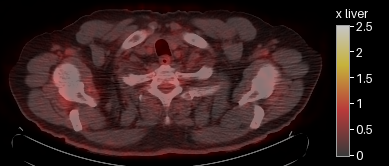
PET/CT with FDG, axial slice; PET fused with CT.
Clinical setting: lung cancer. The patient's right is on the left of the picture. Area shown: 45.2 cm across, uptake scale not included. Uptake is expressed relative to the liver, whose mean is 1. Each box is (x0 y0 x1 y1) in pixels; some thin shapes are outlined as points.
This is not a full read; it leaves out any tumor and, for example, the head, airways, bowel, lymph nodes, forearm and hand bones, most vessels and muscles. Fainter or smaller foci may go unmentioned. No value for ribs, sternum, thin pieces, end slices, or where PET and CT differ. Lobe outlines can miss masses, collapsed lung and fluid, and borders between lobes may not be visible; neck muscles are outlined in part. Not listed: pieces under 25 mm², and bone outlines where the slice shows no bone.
The slice passes through the thoracic inlet.
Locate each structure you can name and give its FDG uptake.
| Structure | Location | Uptake |
|---|---|---|
| left thyroid lobe | (162 36 178 49) | - |
| right thyroid lobe | (147 35 161 50) | - |
| left deep back muscles | (171 98 191 120) | mean uptake 0.3 times the liver's |
| right deep back muscles | (140 97 161 120) | mean uptake 0.3 times the liver's |
| left clavicle | (184 33 207 48) | - |
| right clavicle | (122 31 145 49) | - |
| left humerus | (254 64 279 91) | mean uptake 0.2 times the liver's |
| right humerus | (54 63 81 94) | mean uptake 0.3 times the liver's |
| left scapula | outline 254,79 263,90 271,91 268,96 257,101 264,113 257,127 251,126 254,117 253,104 251,102 239,104 242,95 250,90 | mean uptake 0.2 times the liver's |
| right scapula | (62 83 96 106) and (69 109 81 130) | mean uptake 0.3 times the liver's |
| vertebrae (parts of three levels) | (155 65 172 72) and (146 73 181 106) and (182 91 192 99) and (139 95 145 99) | - |
| right rib | (122 74 148 85) | - |
| left ribs | (186 65 212 78) and (189 86 217 95) | - |